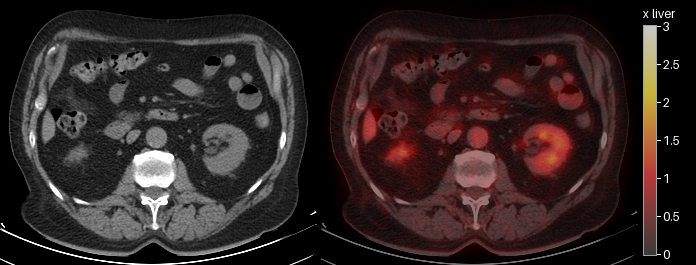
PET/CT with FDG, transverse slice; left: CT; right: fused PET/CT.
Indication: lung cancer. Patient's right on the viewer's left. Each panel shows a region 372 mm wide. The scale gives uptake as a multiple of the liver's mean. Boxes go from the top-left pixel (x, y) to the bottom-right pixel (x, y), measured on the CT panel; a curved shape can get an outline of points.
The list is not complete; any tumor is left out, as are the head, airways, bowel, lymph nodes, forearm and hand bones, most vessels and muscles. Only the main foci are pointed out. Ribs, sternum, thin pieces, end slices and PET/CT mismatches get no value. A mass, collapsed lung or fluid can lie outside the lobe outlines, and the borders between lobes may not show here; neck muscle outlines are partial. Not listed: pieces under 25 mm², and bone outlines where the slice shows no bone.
The slice passes through the abdomen.
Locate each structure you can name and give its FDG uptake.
On this slice:
Left kidney: (203, 123) to (248, 173); mean uptake 1.1 times the liver's
Right kidney: (66, 145) to (87, 162)
Liver: (42, 110) to (55, 141); here 1.0 times the whole liver's mean
Pancreas: (120, 112) to (138, 122)
Aorta: (145, 127) to (166, 148); mean uptake 0.8 times the liver's
Inferior vena cava: (126, 129) to (139, 143)
Left deep back muscles: (160, 202) to (222, 238); mean uptake 0.3 times the liver's
Right deep back muscles: (80, 207) to (149, 237); mean uptake 0.3 times the liver's
Left psoas: (176, 164) to (190, 190)
Right psoas: (118, 170) to (133, 195); mean uptake 0.2 times the liver's
Vertebrae (parts of two levels): (134, 151) to (172, 163) and (136, 174) to (173, 187) and outline (142, 197) (148, 197) (154, 201) (160, 197) (165, 197) (166, 199) (166, 203) (160, 204) (156, 209) (156, 228) (152, 227) (153, 215) (151, 207) (148, 204) (142, 203)
Right ribs: (29, 132) to (33, 146) and (49, 183) to (61, 198) and (74, 198) to (87, 204)
Left ribs: (280, 132) to (285, 147) and (249, 180) to (261, 192)